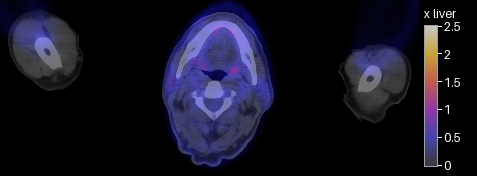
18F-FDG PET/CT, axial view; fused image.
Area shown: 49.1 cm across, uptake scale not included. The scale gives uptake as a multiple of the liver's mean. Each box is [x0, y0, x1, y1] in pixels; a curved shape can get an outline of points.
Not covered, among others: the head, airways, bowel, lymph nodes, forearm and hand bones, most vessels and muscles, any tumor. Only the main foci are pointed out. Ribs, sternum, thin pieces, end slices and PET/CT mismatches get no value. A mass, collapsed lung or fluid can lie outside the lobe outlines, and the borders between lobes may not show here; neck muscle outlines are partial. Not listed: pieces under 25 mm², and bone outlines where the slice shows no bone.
Level of the upper cervical spine.
Anatomy and uptake:
- Left humerus: [359, 65, 381, 90]; mean uptake 0.1 times the liver's
- Right humerus: [34, 36, 60, 67]; mean uptake 0.2 times the liver's
- Cervical vertebra: [206, 82, 221, 97] and [231, 91, 234, 96] and outline 193,92 201,99 205,108 211,112 218,111 228,98 230,99 230,104 213,119 197,105 195,98 192,96